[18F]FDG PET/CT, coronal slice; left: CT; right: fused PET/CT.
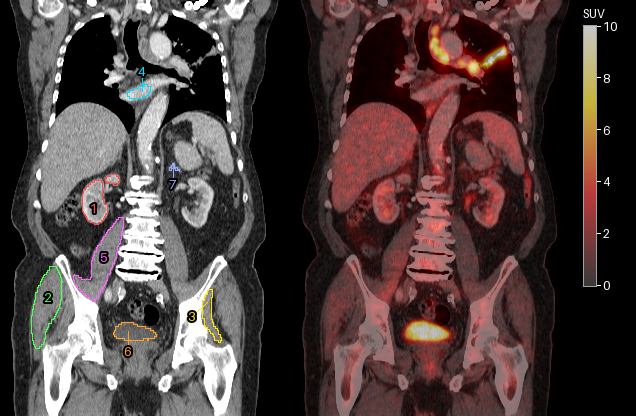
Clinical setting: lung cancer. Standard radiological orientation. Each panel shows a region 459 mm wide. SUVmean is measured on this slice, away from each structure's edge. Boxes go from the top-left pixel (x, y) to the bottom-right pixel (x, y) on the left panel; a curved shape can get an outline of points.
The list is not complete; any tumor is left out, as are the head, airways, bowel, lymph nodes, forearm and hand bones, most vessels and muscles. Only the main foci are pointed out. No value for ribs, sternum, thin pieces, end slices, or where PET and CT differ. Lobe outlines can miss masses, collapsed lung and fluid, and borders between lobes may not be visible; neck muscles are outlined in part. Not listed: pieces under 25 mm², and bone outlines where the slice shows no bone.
The plane lies in the middle of the trunk.
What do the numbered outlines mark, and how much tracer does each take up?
1: right kidney, mean SUV 2.8, above the liver
2: right gluteus medius, mean SUV 1.2
3: left gluteus minimus, mean SUV 0.7
4: left atrium
5: right iliopsoas muscle, mean SUV 1.4
6: bladder, peak above the display maximum of SUV 10
7: left adrenal
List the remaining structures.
Right adrenal: (111, 150) to (121, 166)
Left kidney: (181, 178) to (213, 228); mean SUV 2.5, above the liver
Liver: (40, 103) to (126, 211); mean SUV 2.1
Lower lobe of the left lung: (162, 62) to (225, 125); mean SUV 0.8, well below the liver
Lower lobe of the right lung: (56, 79) to (133, 130); mean SUV 0.6, well below the liver
Middle lobe of the right lung: (61, 75) to (105, 87)
Upper lobe of the left lung: (162, 15) to (215, 55); mean SUV 0.7, well below the liver
Upper lobe of the right lung: (62, 17) to (115, 76); mean SUV 0.6, well below the liver
Pancreas: (202, 172) to (208, 179)
Spleen: outline (184, 112) (201, 112) (220, 124) (225, 133) (232, 159) (232, 173) (229, 175) (222, 173) (216, 164) (213, 150) (206, 145) (202, 145) (199, 141) (193, 140) (190, 121) (185, 119) (172, 125) (172, 120) and (174, 141) to (201, 170); mean SUV 2.1, similar to the liver
Stomach with its contents: (166, 133) to (171, 140)
Right lobe of the thyroid: (124, 6) to (126, 18)
Aorta: (137, 92) to (166, 171) and (149, 34) to (170, 57); mean SUV 1.7, below the liver
Right iliac artery: (104, 287) to (111, 299)
Left iliac vein: (148, 279) to (168, 301); mean SUV 1.4, below the liver
Right iliac vein: (112, 277) to (120, 301)
Portal or splenic vein: (200, 148) to (203, 155)
Pulmonary artery: (107, 75) to (122, 83) and (168, 58) to (175, 63) and (180, 64) to (185, 70)
Left gluteus medius: (214, 268) to (240, 338); mean SUV 0.9
Right gluteus minimus: outline (64, 283) (67, 283) (73, 298) (73, 314) (64, 331) (53, 340) (48, 340) (64, 310); mean SUV 0.9
Left iliopsoas muscle: (161, 219) to (208, 301); mean SUV 0.9
Left iliac bone and acetabulum: outline (218, 255) (221, 255) (226, 263) (215, 275) (206, 290) (199, 309) (199, 319) (201, 320) (201, 325) (206, 328) (206, 334) (194, 334) (185, 341) (185, 348) (189, 350) (191, 359) (178, 364) (174, 368) (172, 366) (172, 356) (174, 355) (180, 323) (179, 305) (189, 300) (204, 284) (212, 262); mean SUV 1.6
Left ischiopubic ramus and ischium: (158, 375) to (170, 391); mean SUV 1.2
Right iliac bone and acetabulum: outline (58, 255) (64, 255) (67, 260) (68, 271) (76, 288) (96, 305) (95, 323) (98, 330) (98, 338) (100, 339) (102, 363) (86, 359) (85, 352) (90, 348) (88, 337) (79, 331) (75, 333) (70, 331) (68, 327) (75, 318) (75, 304) (68, 283) (55, 261); mean SUV 1.4
Right ischiopubic ramus and ischium: (107, 375) to (116, 389)
Sacrum: (119, 272) to (154, 280); mean SUV 2.2
Left clavicle: (184, 2) to (192, 6)
Right clavicle: (87, 0) to (95, 6)
Left femur: (183, 332) to (235, 415); mean SUV 1.1
Right femur: (43, 330) to (91, 415); mean SUV 1.1
Left humerus: (225, 0) to (248, 18); mean SUV 1.3
Right humerus: (37, 0) to (62, 16); mean SUV 1.0
Vertebrae (parts of 8 levels): (137, 0) to (149, 6) and (141, 7) to (147, 10) and (131, 176) to (138, 179) and (130, 180) to (146, 188) and (129, 191) to (154, 196) and (130, 199) to (156, 214) and (126, 217) to (159, 235) and (120, 234) to (162, 254) and (117, 251) to (162, 271); mean SUV 2.4
Right ribs: (91, 13) to (102, 18) and (74, 22) to (82, 29) and (66, 36) to (70, 42) and (60, 47) to (65, 53) and (57, 58) to (62, 66) and (55, 73) to (60, 81) and (52, 90) to (57, 102) and (49, 114) to (54, 126) and (42, 141) to (46, 151) and (37, 169) to (39, 179) and (34, 201) to (39, 205)
Left ribs: (172, 11) to (185, 16) and (199, 22) to (206, 29) and (213, 34) to (218, 38) and (218, 43) to (222, 51) and (221, 56) to (225, 66) and (222, 73) to (227, 83) and (225, 90) to (229, 102) and (226, 111) to (230, 123) and (232, 133) to (234, 143) and (238, 161) to (241, 170) and (243, 193) to (246, 201)
Increased uptake in or close to the left kidney lies at (196, 215) to (200, 218); SUV up to 4.3 here. On PET there is increased uptake at (91, 187) to (97, 190) and (93, 208) to (96, 214), in or next to the right kidney (highest among them: SUV up to 4.5 here).
Increased uptake in the left lung field, in or next to the upper lobe of the left lung covers (161, 45) to (217, 78) (peak above the display maximum of SUV 10). Increased uptake in the chest, near the midline, next to the aorta covers (137, 24) to (159, 70) (SUV up to 9.4 here). There is a focus of increased uptake in the chest, near the midline, next to the lower lobe of the right lung (SUV up to 4.7 here), at (134, 109) to (138, 115). Focal uptake in the chest, left of the midline, next to the upper lobe of the left lung and the aorta, at (173, 51) to (175, 55): SUV up to 3.4 here. There is a focus of increased uptake in the lower neck, near the midline, next to the spine (SUV up to 2.9 here), at (132, 0) to (135, 1).